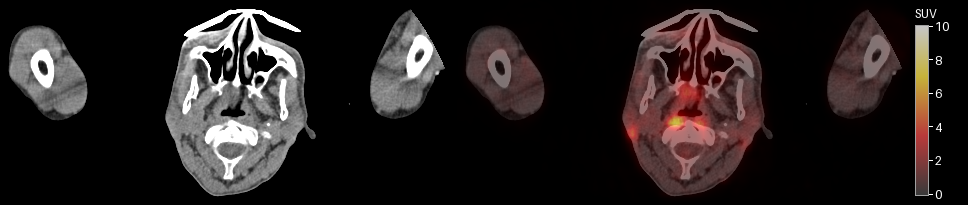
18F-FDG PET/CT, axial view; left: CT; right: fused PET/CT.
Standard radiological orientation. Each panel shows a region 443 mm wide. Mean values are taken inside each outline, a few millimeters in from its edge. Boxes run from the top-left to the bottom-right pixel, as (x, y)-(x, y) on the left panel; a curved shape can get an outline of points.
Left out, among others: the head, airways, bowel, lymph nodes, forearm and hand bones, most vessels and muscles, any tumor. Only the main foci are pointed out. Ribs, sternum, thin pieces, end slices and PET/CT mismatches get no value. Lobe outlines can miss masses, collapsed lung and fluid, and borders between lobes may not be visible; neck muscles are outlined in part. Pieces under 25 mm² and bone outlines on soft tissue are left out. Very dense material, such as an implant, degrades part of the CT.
Level of the upper cervical spine.
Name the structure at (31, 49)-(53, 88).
Right humerus, mean SUV 0.3.
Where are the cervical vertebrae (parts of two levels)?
At (240, 124)-(257, 143) and (205, 126)-(222, 142) and (215, 126)-(242, 145) and (263, 132)-(270, 137) and (218, 155)-(240, 179).
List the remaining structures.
Left humerus: (406, 35)-(431, 78); mean SUV 0.5
There is a focus of increased uptake at the level of the upper neck, near the midline, next to the spine (SUV up to 7.5 here), at (207, 110)-(249, 130). A focus of increased uptake lies at the level of the upper neck, far right of the midline, at (170, 124)-(179, 139); SUV up to 4.4 here. Focal uptake at the level of the upper neck, near the midline, in front of the spine, at (220, 82)-(244, 103): SUV up to 4.1 here. Uptake next to a vertebra can come from degenerative change or muscle, though infection, inflammation or a tumor can look alike.